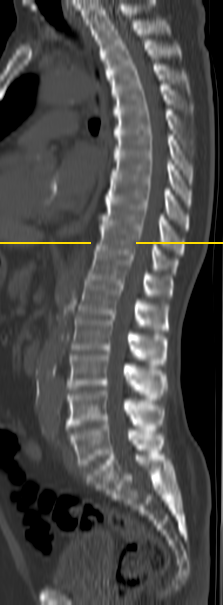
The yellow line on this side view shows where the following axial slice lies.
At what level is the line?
The line crosses the T11 vertebral body.
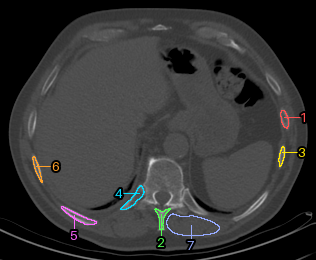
Transverse CT slice, bone window.
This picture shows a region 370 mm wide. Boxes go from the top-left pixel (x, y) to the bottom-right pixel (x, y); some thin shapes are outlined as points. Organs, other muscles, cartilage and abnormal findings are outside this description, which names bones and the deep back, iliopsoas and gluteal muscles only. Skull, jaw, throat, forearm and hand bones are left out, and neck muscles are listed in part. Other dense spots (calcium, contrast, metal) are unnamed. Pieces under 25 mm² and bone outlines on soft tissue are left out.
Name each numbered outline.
1: left 8th rib
2: T10 vertebra
3: left 9th rib
4: right 11th rib
5: right 10th rib
6: right 9th rib
7: left deep back muscles
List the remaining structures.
T11 vertebra: (135, 158) to (187, 214)
Left 7th rib: (266, 74) to (280, 94)
Left 10th rib: (233, 192) to (267, 220)
Left 11th rib: outline (185, 189) (188, 190) (190, 196) (207, 214) (199, 214) (187, 206) (182, 197)
Right 7th rib: (41, 67) to (57, 93)
Right 8th rib: (28, 112) to (35, 136)
Right deep back muscles: (104, 211) to (155, 234)